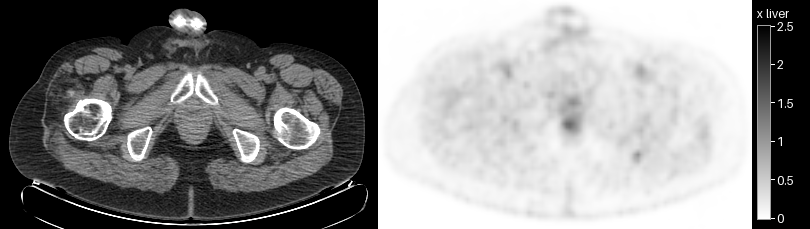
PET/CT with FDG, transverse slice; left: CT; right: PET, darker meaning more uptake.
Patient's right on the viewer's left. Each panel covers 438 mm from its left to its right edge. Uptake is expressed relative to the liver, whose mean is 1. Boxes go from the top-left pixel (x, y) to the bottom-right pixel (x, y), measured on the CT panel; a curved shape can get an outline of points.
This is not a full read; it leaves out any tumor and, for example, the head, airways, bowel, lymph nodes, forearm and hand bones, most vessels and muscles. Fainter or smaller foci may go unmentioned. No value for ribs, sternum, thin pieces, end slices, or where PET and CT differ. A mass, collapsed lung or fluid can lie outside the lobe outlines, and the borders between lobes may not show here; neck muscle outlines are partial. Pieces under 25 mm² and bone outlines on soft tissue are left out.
The slice passes through the pelvis.
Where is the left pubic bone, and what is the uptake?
At (195, 73) to (217, 106); mean uptake 0.4 times the liver's.
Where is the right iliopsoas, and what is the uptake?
At (94, 75) to (115, 94); mean uptake 0.4 times the liver's.
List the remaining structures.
Left ischium: (233, 128) to (259, 162); mean uptake 0.4 times the liver's
Right ischium: (127, 127) to (151, 161); mean uptake 0.3 times the liver's
Right gluteus maximus: (51, 138) to (176, 190); mean uptake 0.3 times the liver's
Left gluteus maximus: (209, 150) to (328, 191); mean uptake 0.2 times the liver's
Right femur: (64, 98) to (112, 141); mean uptake 0.4 times the liver's
Left iliopsoas: (274, 86) to (292, 104); mean uptake 0.3 times the liver's
Left femur: (274, 107) to (320, 149); mean uptake 0.3 times the liver's
Right pubic bone: (171, 73) to (192, 102); mean uptake 0.5 times the liver's